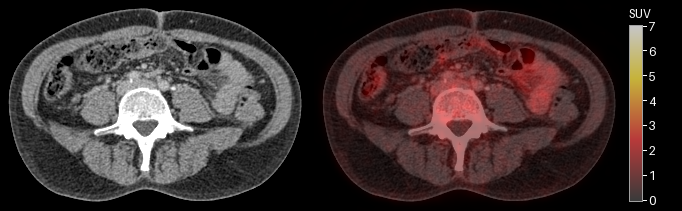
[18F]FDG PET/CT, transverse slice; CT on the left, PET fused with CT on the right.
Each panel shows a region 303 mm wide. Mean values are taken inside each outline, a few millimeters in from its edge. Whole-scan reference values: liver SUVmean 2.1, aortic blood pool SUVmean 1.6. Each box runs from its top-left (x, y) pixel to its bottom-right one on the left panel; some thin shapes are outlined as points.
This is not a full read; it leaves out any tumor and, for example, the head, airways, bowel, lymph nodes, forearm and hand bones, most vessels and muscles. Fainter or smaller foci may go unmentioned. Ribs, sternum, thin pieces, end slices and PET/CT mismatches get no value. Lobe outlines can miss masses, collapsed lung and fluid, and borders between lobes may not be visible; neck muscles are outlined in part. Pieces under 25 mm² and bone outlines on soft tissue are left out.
The slice passes through the abdomen.
On this slice:
- Left iliac artery: (158, 79) to (170, 89)
- Right common iliac artery: (126, 70) to (139, 82)
- Left common iliac vein: (134, 79) to (156, 88)
- Right common iliac vein: (115, 81) to (130, 95)
- Left paraspinal muscles: (154, 138) to (207, 182); mean SUV 0.6
- Right paraspinal muscles: (83, 141) to (140, 182); mean SUV 0.6
- Left psoas muscle: (172, 86) to (207, 120); mean SUV 0.7
- Right psoas muscle: (81, 89) to (116, 123); mean SUV 0.7
- Vertebra: outline (137, 89) (159, 93) (171, 117) (181, 126) (193, 129) (174, 129) (166, 132) (164, 137) (155, 138) (148, 155) (148, 169) (141, 169) (143, 152) (136, 138) (128, 138) (122, 132) (95, 134) (95, 130) (117, 122) (121, 99); mean SUV 1.9